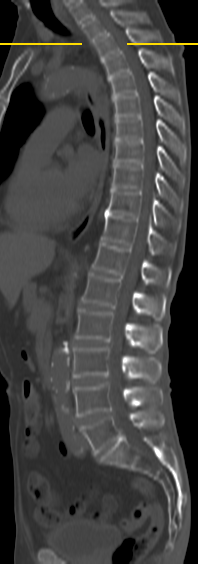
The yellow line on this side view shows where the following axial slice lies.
The slice is at T3.
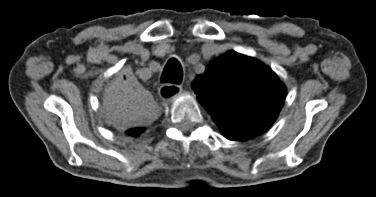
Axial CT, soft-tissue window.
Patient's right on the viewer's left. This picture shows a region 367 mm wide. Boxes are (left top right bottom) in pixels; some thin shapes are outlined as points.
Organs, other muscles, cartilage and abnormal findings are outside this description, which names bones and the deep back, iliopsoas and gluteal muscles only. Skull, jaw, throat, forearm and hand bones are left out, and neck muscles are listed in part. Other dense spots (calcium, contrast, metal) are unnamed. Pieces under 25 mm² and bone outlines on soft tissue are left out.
| Structure | Location |
|---|---|
| T3 vertebra | (171 97 201 122) and (167 129 198 153) |
| part of T4 | (194 127 216 149) |
| left 1st rib | (234 47 255 56) |
| left 2nd rib | (271 64 286 77) |
| left 3rd rib | (285 89 295 105) |
| left 4th rib | (208 128 236 146) and (265 120 283 140) |
| right 1st rib | (105 60 124 76) |
| right 2nd rib | (91 97 98 109) |
| right 3rd rib | (99 127 112 139) |
| left clavicle | (194 21 224 38) |
| right clavicle | (140 21 171 40) |
| left scapula | outline 323,98 327,105 313,115 309,129 295,145 294,151 300,161 289,165 283,156 271,164 264,164 264,160 275,158 302,130 306,103 |
| right scapula | outline 51,95 60,97 71,107 77,126 85,137 101,148 116,152 121,159 99,152 87,143 77,142 75,153 81,161 79,164 70,163 71,151 63,134 61,119 44,106 |
| left deep back muscles | (191 143 215 162) |
| right deep back muscles | (154 140 181 163) |